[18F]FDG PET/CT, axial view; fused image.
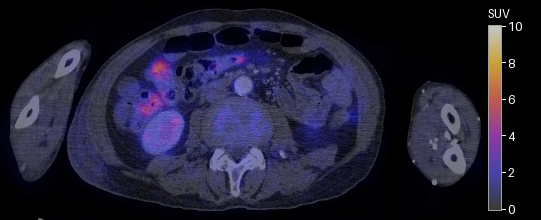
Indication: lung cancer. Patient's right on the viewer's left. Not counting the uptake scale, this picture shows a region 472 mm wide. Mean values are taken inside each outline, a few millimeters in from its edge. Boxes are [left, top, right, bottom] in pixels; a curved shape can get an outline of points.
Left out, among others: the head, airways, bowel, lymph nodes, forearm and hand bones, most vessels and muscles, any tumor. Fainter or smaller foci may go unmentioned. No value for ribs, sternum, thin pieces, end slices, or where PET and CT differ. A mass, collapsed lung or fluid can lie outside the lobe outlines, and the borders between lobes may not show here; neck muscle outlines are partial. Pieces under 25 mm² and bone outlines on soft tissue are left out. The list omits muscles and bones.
Abdominal level.
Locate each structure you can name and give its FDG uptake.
[{"structure": "gallbladder", "location": "[118, 78, 137, 95]"}, {"structure": "right kidney", "location": "[140, 110, 184, 153]", "uptake": "SUVmean about 2.5"}, {"structure": "aorta", "location": "[234, 76, 251, 93]", "uptake": "SUVmean about 1.3"}, {"structure": "inferior vena cava", "location": "[205, 87, 227, 101]"}]
Increased uptake in or close to the right kidney lies at [142, 95, 158, 113]; peak SUV 4.8 in this picture.
There is increased uptake outside the named organs at [152, 60, 166, 74] (peak SUV 5.7 in this picture).